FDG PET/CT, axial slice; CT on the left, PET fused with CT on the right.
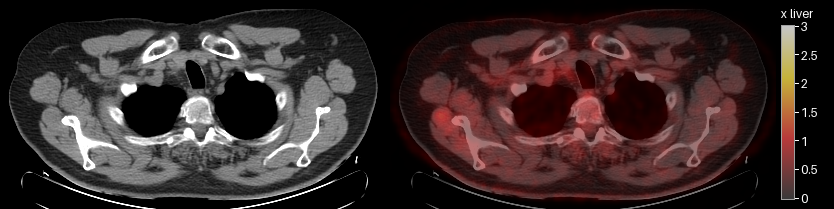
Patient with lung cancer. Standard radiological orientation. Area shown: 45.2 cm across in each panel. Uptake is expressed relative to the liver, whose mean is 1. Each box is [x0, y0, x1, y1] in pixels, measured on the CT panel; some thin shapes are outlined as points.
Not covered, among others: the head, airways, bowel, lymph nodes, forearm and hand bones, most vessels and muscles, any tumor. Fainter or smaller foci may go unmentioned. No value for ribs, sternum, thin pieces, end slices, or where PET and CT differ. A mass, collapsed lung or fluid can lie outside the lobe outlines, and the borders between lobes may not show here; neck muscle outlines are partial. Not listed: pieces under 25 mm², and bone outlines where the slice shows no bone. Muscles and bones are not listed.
Lower neck and top of the chest.
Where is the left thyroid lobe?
At [188, 52, 206, 64].
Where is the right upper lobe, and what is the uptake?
At [122, 86, 185, 136]; mean uptake 0.3 times the liver's.
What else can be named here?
Left upper lobe: [216, 73, 275, 139]; mean uptake 0.2 times the liver's
Right thyroid lobe: [173, 52, 187, 68]